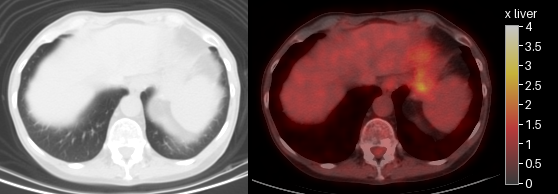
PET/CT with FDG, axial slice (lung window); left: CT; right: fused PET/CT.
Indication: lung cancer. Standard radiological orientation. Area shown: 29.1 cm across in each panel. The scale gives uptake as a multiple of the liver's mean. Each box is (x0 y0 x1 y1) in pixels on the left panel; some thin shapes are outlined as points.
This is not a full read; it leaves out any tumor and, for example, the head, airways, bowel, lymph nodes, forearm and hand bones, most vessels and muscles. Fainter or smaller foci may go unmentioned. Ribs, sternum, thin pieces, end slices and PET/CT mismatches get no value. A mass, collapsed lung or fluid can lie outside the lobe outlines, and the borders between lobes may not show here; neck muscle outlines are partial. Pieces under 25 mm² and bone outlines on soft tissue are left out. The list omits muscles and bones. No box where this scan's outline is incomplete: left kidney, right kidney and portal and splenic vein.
Level of the lung bases and upper abdomen.
Liver, (29 23 166 121), mean uptake on this slice 1.0 times the whole liver's mean. Left lower lobe, outline 212,49 217,51 224,63 228,78 229,103 225,121 215,137 196,155 187,159 166,158 149,144 140,93 148,87 155,88 147,105 149,117 181,142 193,141 211,124 220,110 223,96 218,82 221,65 214,59, mean uptake 0.4 times the liver's. Right lower lobe outline 60,36 66,36 38,64 24,93 28,112 38,122 48,125 73,123 103,88 120,87 128,90 112,111 100,151 83,162 66,162 36,144 26,131 17,106 22,69 39,46: mean uptake 0.3 times the liver's. Left upper lobe at (209 46 216 50). Spleen, (171 75 217 131), mean uptake 0.9 times the liver's. The stomach is at (180 64 185 78) and (161 92 173 100). Aorta, (120 95 140 115), mean uptake 0.8 times the liver's. Inferior vena cava: (93 74 117 83).